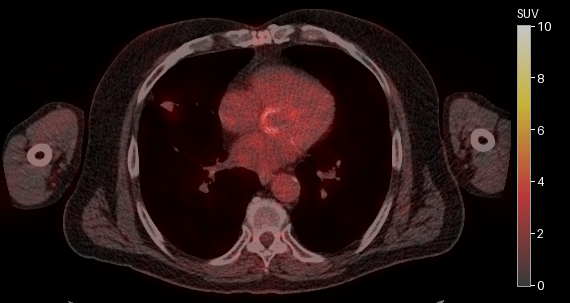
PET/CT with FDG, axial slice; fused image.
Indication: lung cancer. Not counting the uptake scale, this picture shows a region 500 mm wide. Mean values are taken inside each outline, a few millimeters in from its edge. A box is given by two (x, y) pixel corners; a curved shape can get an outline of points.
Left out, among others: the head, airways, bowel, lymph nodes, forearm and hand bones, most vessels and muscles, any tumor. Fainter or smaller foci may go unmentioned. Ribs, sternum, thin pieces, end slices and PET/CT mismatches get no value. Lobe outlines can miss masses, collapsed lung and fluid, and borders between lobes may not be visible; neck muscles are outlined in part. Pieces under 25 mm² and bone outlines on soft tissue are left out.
Chest.
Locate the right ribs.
Outline (183, 46) (187, 46) (187, 54) (181, 55) (168, 66) (137, 105) (144, 81) (160, 64) (165, 63) (172, 53) and (127, 138)-(137, 179) and outline (138, 204) (145, 210) (162, 237) (166, 251) (173, 257) (164, 252) (147, 232) (138, 212) and outline (243, 226) (248, 229) (250, 237) (237, 257) (226, 263) (212, 263) (237, 243) (242, 236).
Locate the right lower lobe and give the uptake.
At (138, 107)-(259, 257); SUVmean 0.5.
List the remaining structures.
Myocardium: (278, 78)-(337, 146); SUVmean 2.0
Right humerus: (28, 143)-(51, 166); SUVmean 1.0
Right ventricle: (249, 64)-(313, 106); SUVmean 1.9
Aorta: (271, 173)-(300, 202); SUVmean 2.2
Left humerus: (470, 128)-(493, 151); SUVmean 0.7
Left ribs: outline (335, 36) (351, 44) (379, 69) (387, 83) (388, 94) (378, 82) (377, 76) (345, 46) (340, 45) and (392, 132)-(400, 169) and outline (388, 203) (390, 206) (387, 216) (376, 234) (364, 248) (355, 252) (366, 232) and outline (287, 226) (289, 226) (291, 237) (302, 248) (322, 259) (313, 261) (296, 257) (282, 237)
Vertebra: (242, 197)-(287, 265); SUVmean 1.1
Right middle lobe: (147, 50)-(251, 143); SUVmean 0.4
Sternum: (246, 28)-(274, 46)
Left ventricle: (275, 93)-(325, 139); SUVmean 2.2
Left atrium: (232, 130)-(299, 172); SUVmean 2.2
Left upper lobe: (283, 46)-(388, 155); SUVmean 0.4
Right deep back muscles: (224, 255)-(260, 276); SUVmean 1.2
Left lower lobe: (291, 127)-(391, 251); SUVmean 0.5
Right atrium: (218, 87)-(257, 132); SUVmean 2.1
Left deep back muscles: (272, 257)-(314, 276); SUVmean 1.0